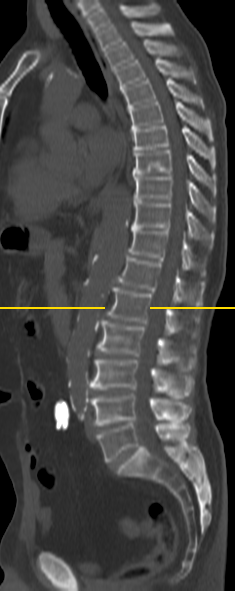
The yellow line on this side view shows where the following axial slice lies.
Level: L1.
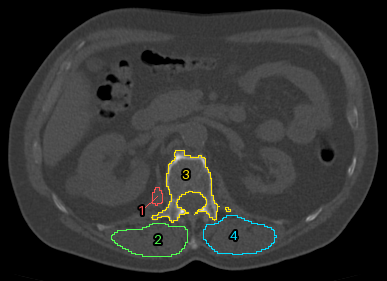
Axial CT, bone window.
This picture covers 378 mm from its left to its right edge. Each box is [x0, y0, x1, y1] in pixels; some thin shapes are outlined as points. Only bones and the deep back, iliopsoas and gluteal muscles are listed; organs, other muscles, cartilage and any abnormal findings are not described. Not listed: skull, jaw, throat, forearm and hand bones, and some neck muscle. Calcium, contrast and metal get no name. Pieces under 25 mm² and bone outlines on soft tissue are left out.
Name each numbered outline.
1: right psoas
2: right deep back muscles
3: L1 vertebra
4: left deep back muscles
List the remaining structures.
Left 9th rib: [348, 113, 358, 126]
Left 10th rib: [348, 157, 354, 174]
Left 11th rib: [306, 207, 322, 220]
Right 11th rib: [52, 193, 65, 211]
Right 12th rib: [97, 224, 104, 228]
Left psoas: [220, 184, 225, 192]